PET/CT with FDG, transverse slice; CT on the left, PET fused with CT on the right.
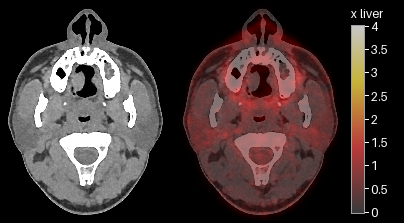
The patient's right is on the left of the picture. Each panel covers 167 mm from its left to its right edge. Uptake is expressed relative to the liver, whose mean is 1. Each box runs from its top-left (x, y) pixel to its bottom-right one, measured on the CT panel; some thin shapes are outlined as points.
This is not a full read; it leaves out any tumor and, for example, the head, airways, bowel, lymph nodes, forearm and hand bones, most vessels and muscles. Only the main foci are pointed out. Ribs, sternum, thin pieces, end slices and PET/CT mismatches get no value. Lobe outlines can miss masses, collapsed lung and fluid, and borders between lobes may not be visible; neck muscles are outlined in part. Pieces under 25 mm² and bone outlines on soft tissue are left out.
Level of the upper cervical spine.
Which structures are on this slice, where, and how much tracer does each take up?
[{"structure": "cervical vertebra", "location": "(59, 132) to (110, 185)", "uptake": "mean uptake 0.7 times the liver's"}]